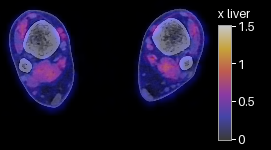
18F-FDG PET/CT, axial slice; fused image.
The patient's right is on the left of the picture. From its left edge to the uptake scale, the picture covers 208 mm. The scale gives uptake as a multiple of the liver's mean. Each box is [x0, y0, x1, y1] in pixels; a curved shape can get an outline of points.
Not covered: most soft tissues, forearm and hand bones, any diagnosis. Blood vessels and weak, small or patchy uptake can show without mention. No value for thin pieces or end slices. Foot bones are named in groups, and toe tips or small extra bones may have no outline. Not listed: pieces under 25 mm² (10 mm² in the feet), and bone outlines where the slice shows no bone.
Lower legs.
On this slice:
- Left fibula: [180, 56, 192, 70]
- Right fibula: [18, 57, 31, 71]
- Left tibia: [152, 17, 189, 56]; mean uptake 0.1 times the liver's
- Right tibia: [23, 20, 60, 59]; mean uptake 0.1 times the liver's